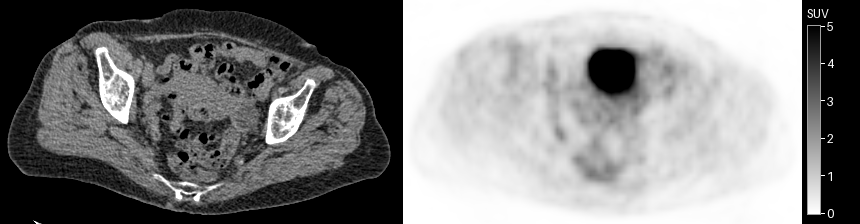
[18F]FDG PET/CT, axial view; CT on the left, PET in inverted gray scale on the right.
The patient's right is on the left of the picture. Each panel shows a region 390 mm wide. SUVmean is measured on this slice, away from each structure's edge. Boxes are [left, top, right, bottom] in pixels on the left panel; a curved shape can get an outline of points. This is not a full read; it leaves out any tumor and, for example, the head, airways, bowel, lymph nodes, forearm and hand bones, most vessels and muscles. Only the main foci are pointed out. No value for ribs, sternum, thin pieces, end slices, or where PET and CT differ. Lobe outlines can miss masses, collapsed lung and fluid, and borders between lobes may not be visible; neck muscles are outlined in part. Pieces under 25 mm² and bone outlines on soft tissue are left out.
The slice passes through the pelvis.
[{"structure": "urinary bladder", "location": "[179, 75, 235, 112]", "uptake": "peak above SUV 5, the top of the scale"}, {"structure": "left external iliac or femoral artery", "location": "[266, 79, 276, 87]"}, {"structure": "right external iliac or femoral artery", "location": "[144, 60, 152, 69]"}, {"structure": "left external iliac or femoral vein", "location": "[258, 84, 269, 99]"}, {"structure": "right external iliac vein", "location": "[143, 70, 154, 86]"}, {"structure": "left gluteus maximus", "location": "[224, 148, 343, 195]", "uptake": "SUVmean 0.7"}, {"structure": "right gluteus maximus", "location": "outline 44,113 64,124 100,134 126,148 159,182 159,187 150,189 92,156 61,152 46,146 41,138", "uptake": "SUVmean 0.7"}, {"structure": "left gluteus medius", "location": "[290, 96, 360, 152]", "uptake": "SUVmean 0.6"}, {"structure": "right gluteus medius", "location": "[43, 60, 86, 124]", "uptake": "SUVmean 0.9"}, {"structure": "left gluteus minimus", "location": "outline 326,88 333,88 337,94 329,115 300,140 287,143 309,118", "uptake": "SUVmean 0.7"}, {"structure": "right gluteus minimus", "location": "[73, 54, 108, 115]", "uptake": "SUVmean 1.0"}, {"structure": "left iliopsoas", "location": "outline 312,68 322,79 317,81 307,79 294,92 283,95 273,93 277,88 283,87", "uptake": "SUVmean 1.0"}, {"structure": "right iliopsoas", "location": "[90, 37, 140, 76]", "uptake": "SUVmean 1.3"}, {"structure": "left ilium and acetabulum", "location": "[266, 80, 316, 144]", "uptake": "SUVmean 1.1"}, {"structure": "right ilium and acetabulum", "location": "[96, 48, 134, 123]", "uptake": "SUVmean 1.2"}, {"structure": "sacrum", "location": "outline 153,174 159,174 169,182 189,182 203,188 217,186 201,193 199,200 193,198 194,193 183,192 180,194 182,198 177,198 175,190 159,178 155,178"}]
Increased uptake in or close to the urinary bladder lies at [185, 49, 232, 95]; peak above SUV 5, the top of the scale.